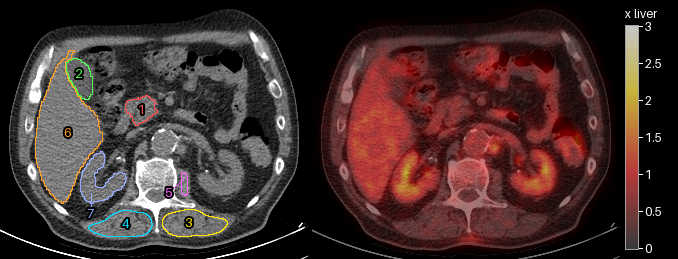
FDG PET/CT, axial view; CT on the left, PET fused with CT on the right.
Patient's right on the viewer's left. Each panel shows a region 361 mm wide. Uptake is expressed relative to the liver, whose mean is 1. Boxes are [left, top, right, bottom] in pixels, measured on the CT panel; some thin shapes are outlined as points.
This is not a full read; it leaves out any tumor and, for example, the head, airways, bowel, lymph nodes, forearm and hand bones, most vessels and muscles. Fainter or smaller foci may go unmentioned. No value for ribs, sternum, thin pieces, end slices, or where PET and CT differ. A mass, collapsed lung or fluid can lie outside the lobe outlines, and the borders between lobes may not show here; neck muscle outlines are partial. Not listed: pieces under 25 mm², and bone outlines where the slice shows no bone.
Abdominal level.
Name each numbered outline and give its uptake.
1: pancreas, mean uptake 0.7 times the liver's
2: gallbladder, mean uptake 0.7 times the liver's
3: left deep back muscles, mean uptake 0.4 times the liver's
4: right deep back muscles, mean uptake 0.4 times the liver's
5: left psoas
6: liver, mean uptake on this slice 1.1 times the whole liver's mean
7: right kidney, mean uptake 1.4 times the liver's
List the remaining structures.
Left kidney: [198, 150, 244, 195]; mean uptake 1.3 times the liver's
Aorta: [150, 128, 177, 153]; mean uptake 0.8 times the liver's
Inferior vena cava: [127, 129, 136, 136]
Right psoas: [127, 184, 134, 195]
Vertebra: [131, 158, 193, 223]; mean uptake 0.7 times the liver's
Right ribs: [30, 94, 38, 101] and [25, 118, 32, 131] and [28, 164, 35, 179] and [54, 203, 66, 214]
Left ribs: [270, 82, 281, 97] and [278, 117, 284, 128] and [276, 159, 283, 173] and [248, 196, 257, 206]